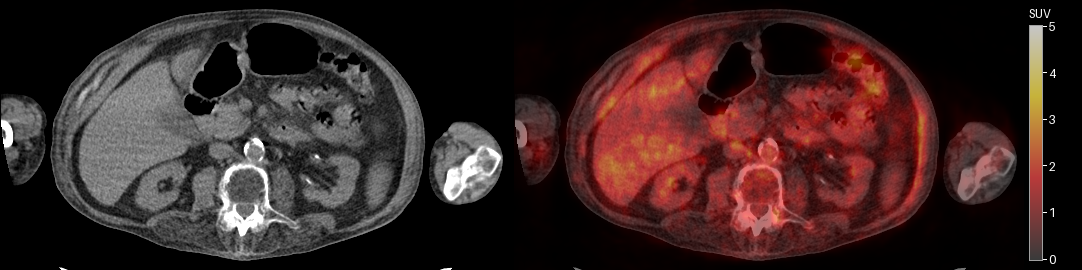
PET/CT with FDG, transverse slice; CT on the left, PET fused with CT on the right.
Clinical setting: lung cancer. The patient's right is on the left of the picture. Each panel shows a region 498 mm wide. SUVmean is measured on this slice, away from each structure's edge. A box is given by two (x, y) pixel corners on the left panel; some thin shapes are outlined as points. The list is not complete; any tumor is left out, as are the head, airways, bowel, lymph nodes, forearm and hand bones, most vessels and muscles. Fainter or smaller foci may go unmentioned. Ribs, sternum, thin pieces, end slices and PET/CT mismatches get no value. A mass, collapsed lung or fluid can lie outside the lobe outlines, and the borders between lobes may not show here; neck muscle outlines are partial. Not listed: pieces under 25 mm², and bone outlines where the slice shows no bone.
The slice passes through the abdomen.
Gallbladder (157, 104)-(191, 134): SUVmean 0.7, well below the liver. The left kidney is at (303, 155)-(359, 206), SUVmean 1.3, below the liver. The right kidney is at (135, 161)-(185, 209), SUVmean 1.6, similar to the liver. Liver, (78, 49)-(200, 203), SUVmean 1.8. The pancreas is at (211, 103)-(247, 139), SUVmean 1.2, below the liver. The spleen is at (368, 166)-(388, 203). The stomach is at (189, 24)-(316, 99), SUVmean 0.1, well below the liver. Aorta (244, 138)-(263, 160): SUVmean 1.9, similar to the liver. Inferior vena cava (209, 143)-(233, 159): SUVmean 1.7, similar to the liver. Left deep back muscles (249, 226)-(313, 254): SUVmean 0.7. The right deep back muscles are at (169, 223)-(236, 256), SUVmean 0.6. Left psoas, (272, 169)-(293, 209), SUVmean 1.1. Right psoas, (194, 167)-(216, 208), SUVmean 1.2. Left humerus, (444, 146)-(499, 199), SUVmean 0.7. Right humerus: (1, 121)-(12, 146). Vertebrae (parts of two levels), (215, 164)-(297, 234) and (226, 218)-(234, 229) and (249, 221)-(259, 231), SUVmean 1.6.